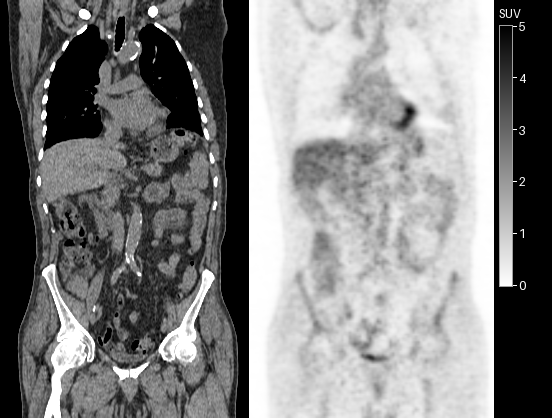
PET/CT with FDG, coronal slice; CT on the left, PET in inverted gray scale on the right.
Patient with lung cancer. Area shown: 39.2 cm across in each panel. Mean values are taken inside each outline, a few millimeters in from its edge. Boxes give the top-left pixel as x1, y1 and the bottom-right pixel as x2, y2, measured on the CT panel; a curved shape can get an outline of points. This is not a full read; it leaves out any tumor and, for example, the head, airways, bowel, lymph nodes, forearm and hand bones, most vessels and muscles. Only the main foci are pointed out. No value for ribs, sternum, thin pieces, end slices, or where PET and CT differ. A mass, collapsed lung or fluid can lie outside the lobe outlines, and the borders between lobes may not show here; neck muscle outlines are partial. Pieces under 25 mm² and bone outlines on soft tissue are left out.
The plane lies in the middle of the trunk.
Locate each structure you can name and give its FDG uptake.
[{"structure": "urinary bladder", "location": "x1=110 y1=351 x2=144 y2=363", "uptake": "peak SUV 4.2 in this picture"}, {"structure": "right kidney", "location": "x1=78 y1=197 x2=83 y2=201"}, {"structure": "liver", "location": "x1=41 y1=139 x2=125 y2=201", "uptake": "SUVmean 2.4"}, {"structure": "right lower lobe", "location": "outline 99,122 100,128 96,136 65,138 43,147 46,140 45,135 63,131 64,129 94,126", "uptake": "SUVmean 0.5, well below the liver"}, {"structure": "right middle lobe", "location": "x1=45 y1=99 x2=99 y2=134", "uptake": "SUVmean 0.5, well below the liver"}, {"structure": "left upper lobe", "location": "x1=139 y1=24 x2=202 y2=134", "uptake": "SUVmean 0.4, well below the liver"}, {"structure": "right upper lobe", "location": "x1=46 y1=26 x2=106 y2=108", "uptake": "SUVmean 0.4, well below the liver"}, {"structure": "pancreas", "location": "x1=102 y1=184 x2=122 y2=205 and x1=144 y1=163 x2=161 y2=175", "uptake": "SUVmean 2.0, below the liver"}, {"structure": "stomach", "location": "x1=150 y1=135 x2=178 y2=160", "uptake": "SUVmean 2.0, below the liver"}, {"structure": "right thyroid lobe", "location": "x1=113 y1=0 x2=116 y2=18"}, {"structure": "myocardium", "location": "x1=147 y1=107 x2=165 y2=132", "uptake": "SUVmean 4.1, above the liver"}, {"structure": "left atrium", "location": "x1=111 y1=96 x2=152 y2=128", "uptake": "SUVmean 1.9, below the liver"}, {"structure": "right atrium", "location": "x1=104 y1=120 x2=119 y2=128"}, {"structure": "left ventricle", "location": "x1=148 y1=112 x2=155 y2=126"}, {"structure": "aorta", "location": "x1=125 y1=204 x2=141 y2=258 and x1=118 y1=43 x2=138 y2=63", "uptake": "SUVmean 1.8, below the liver"}, {"structure": "left common iliac artery", "location": "x1=129 y1=259 x2=140 y2=276"}, {"structure": "left iliac artery", "location": "x1=162 y1=317 x2=166 y2=321"}, {"structure": "right iliac artery", "location": "outline 125,261 128,261 128,263 125,264 124,269 120,272 115,282 111,284 111,276 114,270 118,266 124,264 and x1=92 y1=304 x2=97 y2=310"}, {"structure": "left external iliac vein", "location": "x1=160 y1=322 x2=166 y2=331"}, {"structure": "right iliac vein", "location": "x1=89 y1=311 x2=94 y2=323"}, {"structure": "inferior vena cava", "location": "x1=111 y1=212 x2=124 y2=252 and x1=103 y1=127 x2=121 y2=145", "uptake": "SUVmean 1.4, below the liver"}, {"structure": "pulmonary artery", "location": "x1=108 y1=75 x2=140 y2=93", "uptake": "SUVmean 1.8, below the liver"}, {"structure": "left gluteus medius", "location": "x1=209 y1=294 x2=222 y2=331", "uptake": "SUVmean 0.9"}, {"structure": "right gluteus medius", "location": "x1=24 y1=283 x2=47 y2=344", "uptake": "SUVmean 0.9"}, {"structure": "left gluteus minimus", "location": "x1=198 y1=296 x2=211 y2=340", "uptake": "SUVmean 0.8"}, {"structure": "right gluteus minimus", "location": "x1=43 y1=291 x2=58 y2=344", "uptake": "SUVmean 0.9"}, {"structure": "left iliopsoas", "location": "outline 199,283 198,293 190,306 187,307 178,325 173,329 168,329 166,300 176,306 194,291 and x1=183 y1=356 x2=202 y2=383", "uptake": "SUVmean 0.9"}, {"structure": "right iliopsoas", "location": "outline 98,274 100,276 100,286 96,301 89,309 85,325 80,325 72,311 64,303 60,292 57,290 57,283 67,294 82,302 87,295 90,281 and x1=60 y1=377 x2=69 y2=391", "uptake": "SUVmean 0.9"}, {"structure": "left ilium and acetabulum", "location": "outline 205,268 211,272 213,278 202,296 202,301 192,324 195,336 190,340 183,340 178,345 173,359 167,361 159,355 158,349 163,339 172,330 179,327 186,311 196,299 202,284 202,274", "uptake": "SUVmean 1.5"}, {"structure": "left pubic bone", "location": "x1=129 y1=362 x2=147 y2=378"}, {"structure": "right ilium and acetabulum", "location": "outline 48,264 54,264 54,282 64,305 94,343 94,357 91,361 87,361 88,351 77,342 60,342 57,340 57,334 60,331 62,322 60,321 52,292 45,277 42,275 43,268", "uptake": "SUVmean 1.5"}, {"structure": "right pubic bone", "location": "x1=113 y1=366 x2=127 y2=380"}, {"structure": "left clavicle", "location": "x1=148 y1=6 x2=156 y2=16"}, {"structure": "right clavicle", "location": "x1=79 y1=9 x2=89 y2=20", "uptake": "SUVmean 0.7"}, {"structure": "left femur", "location": "x1=175 y1=341 x2=196 y2=363", "uptake": "SUVmean 1.0"}, {"structure": "right femur", "location": "x1=44 y1=337 x2=85 y2=417", "uptake": "SUVmean 0.9"}, {"structure": "right ribs", "location": "x1=76 y1=26 x2=86 y2=35 and x1=62 y1=41 x2=67 y2=50 and x1=50 y1=62 x2=54 y2=70 and x1=45 y1=81 x2=48 y2=87 and x1=43 y1=96 x2=47 y2=104 and x1=41 y1=111 x2=45 y2=119 and x1=43 y1=126 x2=45 y2=134 and x1=39 y1=148 x2=42 y2=158 and x1=37 y1=176 x2=40 y2=185 and x1=43 y1=204 x2=47 y2=213"}, {"structure": "left ribs", "location": "x1=155 y1=22 x2=165 y2=31 and x1=175 y1=41 x2=180 y2=51 and x1=186 y1=62 x2=190 y2=70 and x1=192 y1=79 x2=196 y2=89 and x1=198 y1=97 x2=201 y2=108 and x1=202 y1=114 x2=206 y2=123 and x1=203 y1=129 x2=207 y2=138 and x1=209 y1=152 x2=213 y2=162 and x1=214 y1=176 x2=216 y2=185 and x1=213 y1=201 x2=216 y2=209"}]
Increased uptake in or close to the urinary bladder lies at x1=119 y1=356 x2=123 y2=359; peak SUV 4.2 in this picture.